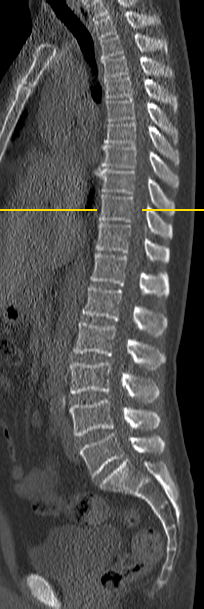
Sagittal CT along the spine; the yellow line, broken over the vertebra, marks the level of the next picture.
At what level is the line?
The slice is at T10.
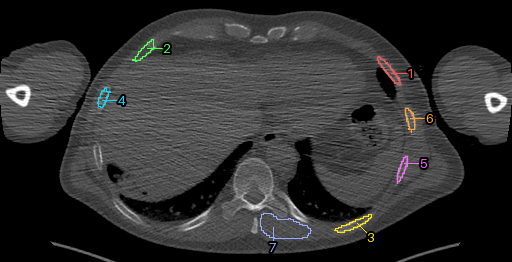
Axial CT, bone window.
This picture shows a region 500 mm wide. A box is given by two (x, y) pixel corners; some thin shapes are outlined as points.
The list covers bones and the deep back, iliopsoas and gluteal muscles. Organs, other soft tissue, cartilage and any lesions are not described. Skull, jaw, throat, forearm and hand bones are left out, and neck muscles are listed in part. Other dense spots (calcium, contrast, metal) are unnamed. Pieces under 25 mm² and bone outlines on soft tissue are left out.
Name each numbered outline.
1: left 6th rib
2: right 6th rib
3: left 9th rib
4: right 7th rib
5: left 8th rib
6: left 7th rib
7: left deep back muscles
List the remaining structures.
Part of T9: (251, 218)-(257, 232)
T10 vertebra: (221, 157)-(287, 218)
Left 10th rib: (276, 192)-(307, 221)
Right 8th rib: (94, 144)-(102, 169)
Right 9th rib: (114, 199)-(143, 224)
Right 10th rib: (180, 208)-(210, 230)
Sternum: (251, 35)-(267, 42)
Left humerus: (484, 91)-(507, 113)
Right humerus: (5, 84)-(31, 107)
Right deep back muscles: (201, 211)-(250, 237)